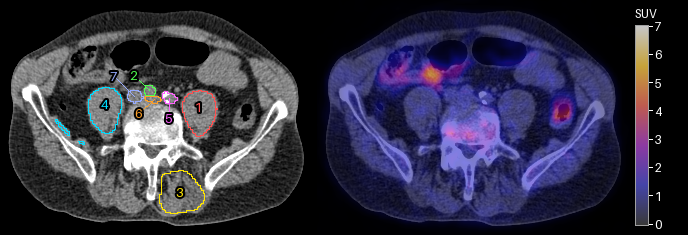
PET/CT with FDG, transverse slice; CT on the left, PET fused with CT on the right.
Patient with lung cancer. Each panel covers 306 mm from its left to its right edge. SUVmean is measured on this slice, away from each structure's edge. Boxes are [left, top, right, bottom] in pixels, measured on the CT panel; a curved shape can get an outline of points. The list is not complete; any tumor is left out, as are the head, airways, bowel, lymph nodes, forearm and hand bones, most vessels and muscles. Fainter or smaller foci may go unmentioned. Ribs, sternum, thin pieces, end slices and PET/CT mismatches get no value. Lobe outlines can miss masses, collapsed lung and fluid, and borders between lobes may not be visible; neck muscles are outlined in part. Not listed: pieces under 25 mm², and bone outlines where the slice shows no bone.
Level of the iliac crests.
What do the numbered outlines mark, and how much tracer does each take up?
1: left psoas, SUVmean 0.9
2: right common iliac artery
3: left deep back muscles, SUVmean 0.8
4: right psoas and iliacus, SUVmean 0.9
5: left common iliac artery
6: left common iliac vein
7: right common iliac vein
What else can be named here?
Right deep back muscles: [95, 167, 144, 210]; SUVmean 0.7
Left gluteus medius: outline 273,128 278,128 278,141 269,163 249,181 221,186 225,174 248,156; SUVmean 1.1
Right gluteus medius: outline 30,114 75,162 80,178 70,177 39,153 28,124; SUVmean 0.9
Left ilium: outline 278,99 284,102 288,113 279,118 260,143 236,161 208,190 204,179 210,168 255,138; SUVmean 1.3
Right ilium: outline 30,82 37,85 41,103 52,123 71,144 91,157 95,170 92,183 58,137 42,123 35,108 22,96 22,88; SUVmean 1.3
Vertebrae (parts of two levels): outline 167,111 180,116 181,138 201,156 181,155 172,164 164,156 161,158 155,176 154,198 150,200 147,197 147,170 135,160 129,162 127,169 123,147 107,153 101,151 105,145 124,143 124,128 128,122 136,119 154,122 and [132, 161, 138, 166]; SUVmean 1.9
There is also increased uptake at [108, 68, 121, 80] (peak SUV 5.2 in this picture), outside the named organs.